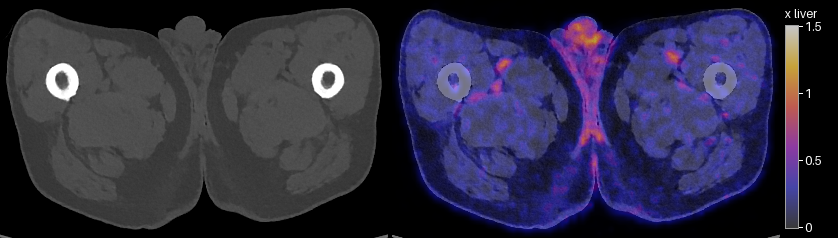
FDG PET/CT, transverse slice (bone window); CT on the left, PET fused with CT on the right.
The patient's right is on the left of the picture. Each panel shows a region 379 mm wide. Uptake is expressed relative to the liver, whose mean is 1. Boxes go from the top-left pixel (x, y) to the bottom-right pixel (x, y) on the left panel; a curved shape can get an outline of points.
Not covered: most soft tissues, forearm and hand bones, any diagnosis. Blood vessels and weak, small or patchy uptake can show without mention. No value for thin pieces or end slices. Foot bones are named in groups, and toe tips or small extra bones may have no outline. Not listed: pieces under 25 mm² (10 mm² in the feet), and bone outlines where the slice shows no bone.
Thighs.
Structures:
- Left gluteus maximus: (295, 147) to (336, 188); mean uptake 0.2 times the liver's
- Right gluteus maximus: (57, 153) to (111, 197); mean uptake 0.2 times the liver's
- Left femur: (312, 61) to (344, 97); mean uptake 0.1 times the liver's
- Right femur: (44, 61) to (79, 100); mean uptake 0.2 times the liver's